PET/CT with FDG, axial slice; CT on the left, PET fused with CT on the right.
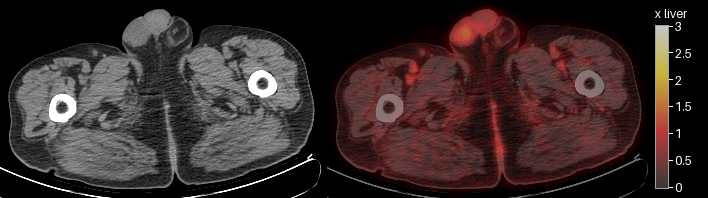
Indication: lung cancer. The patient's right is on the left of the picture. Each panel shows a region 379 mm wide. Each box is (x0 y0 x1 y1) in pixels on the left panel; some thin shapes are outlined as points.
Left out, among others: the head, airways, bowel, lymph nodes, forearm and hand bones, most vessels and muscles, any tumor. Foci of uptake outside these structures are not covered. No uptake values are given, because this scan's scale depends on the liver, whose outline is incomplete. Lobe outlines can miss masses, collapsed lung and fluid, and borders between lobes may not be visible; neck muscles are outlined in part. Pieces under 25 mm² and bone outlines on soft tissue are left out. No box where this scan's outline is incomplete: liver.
Level of the upper thighs, below the pelvic bones.
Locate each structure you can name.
Left gluteus maximus: (193 112 283 168). Right gluteus maximus: (55 130 154 177). The left femur is at (248 70 276 97). Right femur at (49 94 76 122).